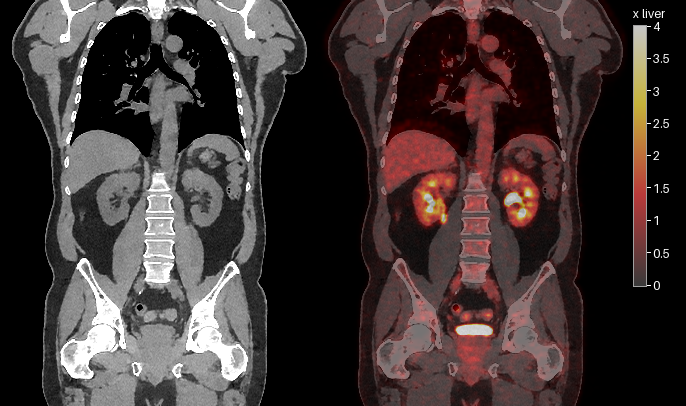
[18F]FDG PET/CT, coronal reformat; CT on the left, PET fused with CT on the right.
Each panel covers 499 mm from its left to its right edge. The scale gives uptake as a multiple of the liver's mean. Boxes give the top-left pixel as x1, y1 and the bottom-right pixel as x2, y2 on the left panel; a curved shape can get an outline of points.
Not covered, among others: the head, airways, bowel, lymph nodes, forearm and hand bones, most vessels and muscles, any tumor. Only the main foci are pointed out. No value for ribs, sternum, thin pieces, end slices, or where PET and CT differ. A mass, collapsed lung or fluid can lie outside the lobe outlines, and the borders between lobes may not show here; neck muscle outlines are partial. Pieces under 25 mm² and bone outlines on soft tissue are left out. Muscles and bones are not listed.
The plane lies in the middle of the trunk.
Structures:
- Left adrenal gland: x1=188 y1=160 x2=191 y2=163
- Right adrenal gland: x1=133 y1=160 x2=139 y2=168
- Urinary bladder: x1=140 y1=325 x2=174 y2=336; peak above 4 times the liver's mean, the top of the scale
- Left kidney: x1=182 y1=167 x2=223 y2=226; mean uptake 1.8 times the liver's
- Right kidney: x1=96 y1=171 x2=139 y2=224; mean uptake 1.8 times the liver's
- Liver: x1=68 y1=129 x2=139 y2=191; here 1.0 times the whole liver's mean
- Left lower lobe: x1=178 y1=82 x2=243 y2=150; mean uptake 0.2 times the liver's
- Right lower lobe: x1=70 y1=84 x2=153 y2=155 and x1=135 y1=89 x2=146 y2=100; mean uptake 0.3 times the liver's
- Right middle lobe: x1=99 y1=85 x2=115 y2=86
- Left upper lobe: x1=168 y1=11 x2=233 y2=88; mean uptake 0.2 times the liver's
- Right upper lobe: x1=81 y1=12 x2=148 y2=88; mean uptake 0.2 times the liver's
- Pancreas: x1=210 y1=161 x2=218 y2=166
- Spleen: x1=189 y1=134 x2=238 y2=159 and x1=201 y1=151 x2=209 y2=159; mean uptake 0.6 times the liver's
- Stomach: x1=187 y1=151 x2=190 y2=154
- Aorta: x1=159 y1=101 x2=177 y2=175 and x1=166 y1=36 x2=181 y2=50; mean uptake 0.8 times the liver's
- Left iliac vein: x1=167 y1=279 x2=184 y2=300; mean uptake 0.8 times the liver's
- Right iliac vein: x1=134 y1=276 x2=142 y2=290
- Pulmonary artery: x1=175 y1=61 x2=195 y2=83; mean uptake 0.8 times the liver's
Increased uptake in or close to the left kidney lies at x1=188 y1=187 x2=217 y2=220, x1=197 y1=175 x2=201 y2=180 and x1=211 y1=202 x2=215 y2=206; highest among them: peak above 4 times the liver's mean, the top of the scale. On PET there is increased uptake at x1=104 y1=190 x2=129 y2=223, x1=110 y1=180 x2=120 y2=186 and x1=130 y1=180 x2=132 y2=184, in or next to the right kidney (brightest of these: peak above 4 times the liver's mean, the top of the scale).